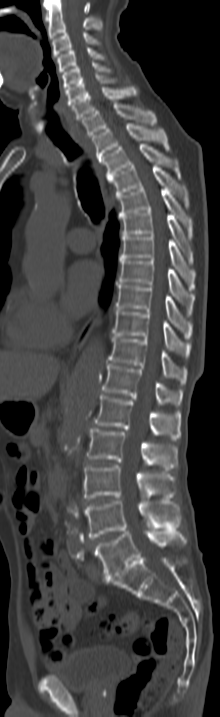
CT, curved sagittal reformat along the spine, bone window.
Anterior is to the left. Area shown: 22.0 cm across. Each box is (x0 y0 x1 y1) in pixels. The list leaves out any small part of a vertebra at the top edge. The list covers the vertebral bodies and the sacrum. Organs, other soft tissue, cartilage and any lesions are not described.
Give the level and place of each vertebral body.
Vertebral bodies, top to bottom:
C2: (48 0 65 38) (only partly shown)
C3: (53 36 70 50)
C4: (59 54 75 67)
C5: (64 69 80 83)
C6: (66 85 85 99)
C7: (73 98 92 115)
T1: (83 115 104 131)
T2: (93 132 114 153)
T3: (104 150 127 172)
T4: (113 170 140 191)
T5: (120 191 148 212)
T6: (123 213 153 233)
T7: (123 237 153 257)
T8: (121 261 153 284)
T9: (118 285 151 308)
T10: (114 312 148 335)
T11: (112 339 146 364)
T12: (105 366 140 394)
L1: (98 396 131 426)
L2: (88 429 123 458)
L3: (84 466 120 497)
L4: (85 501 125 536)
L5: (96 533 136 575)
Sacrum and coccyx: (107 555 200 701)